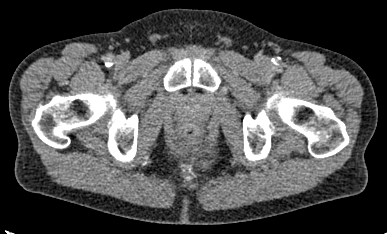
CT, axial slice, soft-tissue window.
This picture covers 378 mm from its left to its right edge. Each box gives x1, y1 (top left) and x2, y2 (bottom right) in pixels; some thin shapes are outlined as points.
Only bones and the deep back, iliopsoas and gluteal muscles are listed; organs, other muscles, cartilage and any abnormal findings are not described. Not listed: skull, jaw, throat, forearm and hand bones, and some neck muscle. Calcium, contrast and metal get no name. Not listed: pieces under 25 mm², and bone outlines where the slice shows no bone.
The slice passes through the pelvis.
Structures:
- Left ischium: x1=242 y1=114 x2=274 y2=160
- Left hip bone: x1=193 y1=56 x2=220 y2=92
- Right ischium: x1=108 y1=114 x2=137 y2=161
- Right pubic bone: x1=164 y1=59 x2=191 y2=90
- Left femur: x1=266 y1=93 x2=348 y2=157
- Right femur: x1=32 y1=92 x2=117 y2=148
- Left gluteus maximus: x1=202 y1=159 x2=332 y2=209
- Right gluteus maximus: x1=42 y1=151 x2=171 y2=206
- Left iliopsoas: x1=284 y1=65 x2=315 y2=95
- Right iliopsoas: x1=73 y1=62 x2=103 y2=86